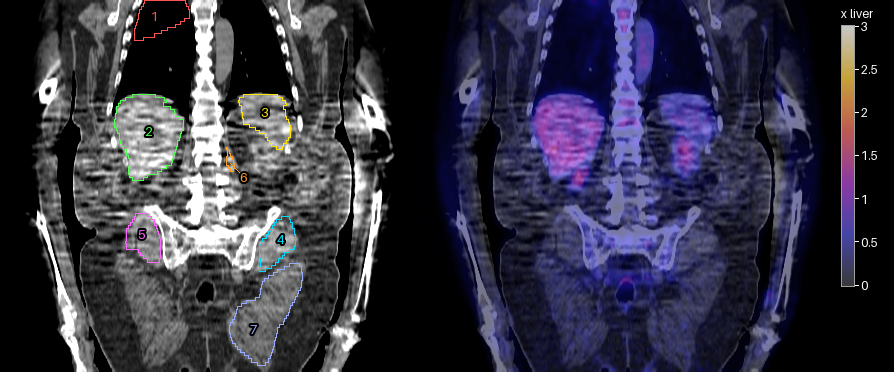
18F-FDG PET/CT, coronal slice; left: CT; right: fused PET/CT.
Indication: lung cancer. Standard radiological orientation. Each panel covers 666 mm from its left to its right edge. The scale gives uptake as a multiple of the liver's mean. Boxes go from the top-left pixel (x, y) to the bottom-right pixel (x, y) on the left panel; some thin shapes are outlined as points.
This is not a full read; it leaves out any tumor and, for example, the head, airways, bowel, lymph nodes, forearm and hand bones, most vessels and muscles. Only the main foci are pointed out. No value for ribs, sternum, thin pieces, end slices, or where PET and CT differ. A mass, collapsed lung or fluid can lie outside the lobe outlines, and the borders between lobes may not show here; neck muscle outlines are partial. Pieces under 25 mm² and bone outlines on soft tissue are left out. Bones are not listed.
The plane lies in the back part of the trunk.
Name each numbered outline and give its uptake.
1: right upper lobe, mean uptake 0.3 times the liver's
2: liver, here 1.0 times the whole liver's mean
3: spleen, mean uptake 0.7 times the liver's
4: left gluteus medius, mean uptake 0.2 times the liver's
5: right gluteus medius, mean uptake 0.3 times the liver's
6: left psoas
7: left gluteus maximus, mean uptake 0.2 times the liver's
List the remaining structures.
Left kidney: (251, 138) to (273, 171); mean uptake 1.1 times the liver's
Right kidney: (152, 178) to (162, 187)
Left lower lobe: (221, 0) to (291, 118); mean uptake 0.2 times the liver's
Right lower lobe: (114, 16) to (194, 121); mean uptake 0.3 times the liver's
Aorta: (215, 19) to (233, 83); mean uptake 0.7 times the liver's
Right gluteus maximus: (114, 253) to (184, 365); mean uptake 0.3 times the liver's
Right psoas: (181, 141) to (189, 174)